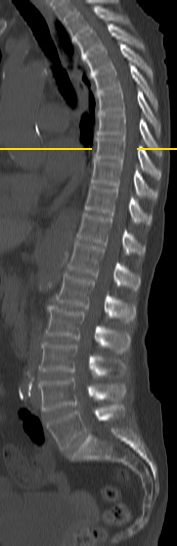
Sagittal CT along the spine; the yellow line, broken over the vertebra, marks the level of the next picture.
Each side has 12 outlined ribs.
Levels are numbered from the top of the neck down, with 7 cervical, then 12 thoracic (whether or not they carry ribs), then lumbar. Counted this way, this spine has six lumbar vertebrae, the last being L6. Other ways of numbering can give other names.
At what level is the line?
Level: T9.
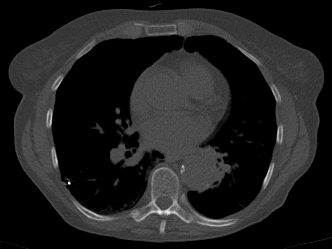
Axial CT, bone window.
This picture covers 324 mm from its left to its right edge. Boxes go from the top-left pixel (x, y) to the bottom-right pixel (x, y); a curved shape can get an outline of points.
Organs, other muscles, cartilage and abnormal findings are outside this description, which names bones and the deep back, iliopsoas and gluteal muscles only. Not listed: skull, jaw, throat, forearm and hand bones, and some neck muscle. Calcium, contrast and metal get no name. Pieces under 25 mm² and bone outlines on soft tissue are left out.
| Structure | Location |
|---|---|
| part of T8 | (160, 220) to (165, 232) |
| T9 | (135, 168) to (190, 222) |
| left rib 5 | (238, 48) to (260, 65) |
| left rib 6 | (271, 85) to (280, 102) |
| left rib 7 | (277, 125) to (282, 144) |
| left rib 8 | (263, 163) to (273, 188) |
| left rib 9 | outline (182, 194) (187, 206) (199, 216) (212, 220) (234, 219) (236, 221) (222, 226) (200, 224) (180, 202) |
| right rib 5 | (77, 42) to (93, 58) |
| right rib 6 | (52, 76) to (62, 90) |
| right rib 7 | (46, 109) to (51, 127) |
| right rib 8 | (52, 148) to (57, 168) |
| right rib 9 | (74, 202) to (119, 221) and (129, 209) to (138, 217) |
| sternum | (145, 24) to (176, 34) |
| left paraspinal muscles | (168, 217) to (197, 232) |
| right paraspinal muscles | (131, 216) to (159, 230) |